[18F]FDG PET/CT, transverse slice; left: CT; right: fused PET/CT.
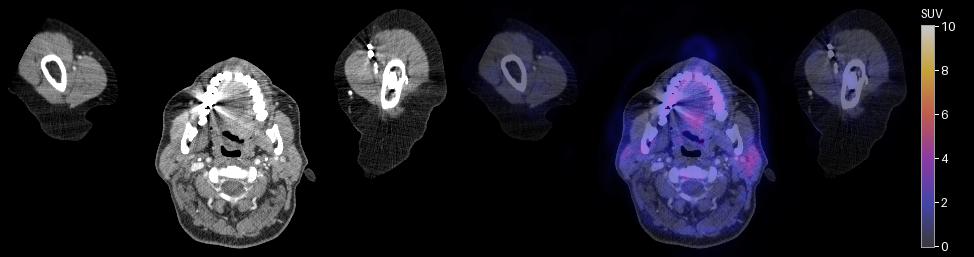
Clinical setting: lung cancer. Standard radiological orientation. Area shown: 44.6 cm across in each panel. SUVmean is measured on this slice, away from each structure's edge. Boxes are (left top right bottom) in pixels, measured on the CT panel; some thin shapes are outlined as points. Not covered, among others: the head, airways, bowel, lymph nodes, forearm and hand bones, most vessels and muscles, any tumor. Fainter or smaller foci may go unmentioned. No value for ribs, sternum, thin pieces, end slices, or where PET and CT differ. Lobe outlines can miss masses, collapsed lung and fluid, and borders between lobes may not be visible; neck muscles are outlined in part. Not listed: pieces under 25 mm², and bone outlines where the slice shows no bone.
Level of the upper cervical spine.
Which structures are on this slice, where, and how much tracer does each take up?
On this slice:
Left humerus: (381 59 405 108); SUVmean 1.0
Right humerus: (42 54 66 92); SUVmean 0.5
Cervical vertebrae (parts of two levels): (223 166 244 177) and (209 168 215 182) and (250 168 255 180)
A focus of increased uptake lies at the level of the upper neck, over 4 cm in front of the spine, near the midline, at (226 115 240 125); peak SUV 3.8 in this picture.